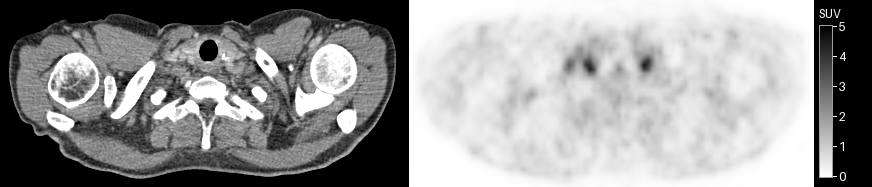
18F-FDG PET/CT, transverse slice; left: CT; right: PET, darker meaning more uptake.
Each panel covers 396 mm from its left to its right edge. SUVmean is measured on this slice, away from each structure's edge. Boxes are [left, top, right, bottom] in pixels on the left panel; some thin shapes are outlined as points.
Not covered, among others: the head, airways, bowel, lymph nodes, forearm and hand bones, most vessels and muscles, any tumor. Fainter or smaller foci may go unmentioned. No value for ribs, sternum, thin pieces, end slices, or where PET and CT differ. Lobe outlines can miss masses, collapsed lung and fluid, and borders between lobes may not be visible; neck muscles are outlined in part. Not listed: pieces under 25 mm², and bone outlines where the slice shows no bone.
Lower neck and top of the chest.
Left thyroid lobe: [217, 43, 237, 64]. Right thyroid lobe: [183, 42, 199, 64]. Left deep back muscles, [212, 118, 242, 146], SUVmean 0.8. The right deep back muscles are at [172, 116, 199, 143], SUVmean 0.9. Left clavicle, [256, 49, 277, 77], SUVmean 0.4. Right clavicle, outline 151,61 155,63 154,69 132,106 120,117 112,118 108,112 120,102 140,69, SUVmean 0.6. Left humerus [310, 44, 357, 95]: SUVmean 0.5. The right humerus is at [48, 53, 98, 108], SUVmean 0.5. Left scapula, [296, 88, 336, 114] and [337, 109, 356, 132], SUVmean 0.9. Right scapula, [47, 111, 73, 130] and [101, 77, 115, 111], SUVmean 0.6. Vertebrae (parts of two levels), [189, 77, 225, 97] and [216, 98, 245, 120] and [170, 101, 197, 120] and [190, 109, 197, 114] and [199, 117, 212, 148], SUVmean 1.2. Right ribs at [151, 90, 165, 103] and [155, 100, 178, 117]. The left ribs are at [252, 87, 265, 100] and [227, 91, 261, 118].
A focus of increased uptake lies in the lower neck, left of the midline, next to the left thyroid lobe, at [232, 57, 241, 70]; peak SUV 4.4 in this picture. Focal uptake in the lower neck, right of the midline, at [175, 59, 185, 72]: peak SUV 4.3 in this picture.